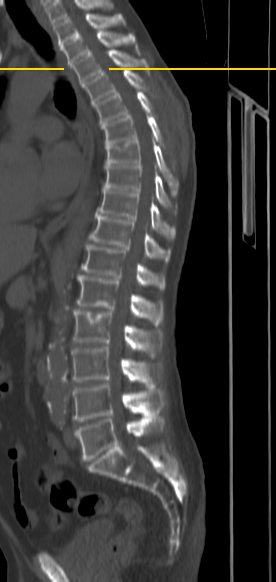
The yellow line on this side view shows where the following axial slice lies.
The slice is at T4.
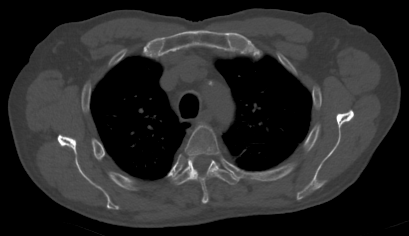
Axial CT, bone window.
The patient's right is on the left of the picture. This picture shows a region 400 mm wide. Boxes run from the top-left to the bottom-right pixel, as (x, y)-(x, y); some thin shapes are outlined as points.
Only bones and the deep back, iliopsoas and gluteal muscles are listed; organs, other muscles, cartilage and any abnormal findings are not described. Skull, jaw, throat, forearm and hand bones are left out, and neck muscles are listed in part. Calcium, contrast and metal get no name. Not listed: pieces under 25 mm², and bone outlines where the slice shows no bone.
| Structure | Location |
|---|---|
| T4 | (185, 125)-(218, 155) and (201, 179)-(207, 202) |
| part of T5 | (172, 160)-(196, 186) and (208, 161)-(236, 184) |
| left rib 1 | (245, 42)-(260, 57) |
| left rib 2 | (278, 55)-(296, 75) |
| left rib 3 | (312, 88)-(320, 109) |
| left rib 4 | (304, 126)-(318, 151) |
| left rib 5 | outline (219, 157) (246, 173) (287, 166) (291, 168) (272, 180) (257, 180) (246, 176) (238, 179) (221, 164) |
| right rib 2 | (108, 50)-(125, 67) |
| right rib 3 | (82, 84)-(89, 113) |
| right rib 4 | (93, 140)-(104, 160) |
| right rib 5 | (109, 172)-(137, 190) and (168, 155)-(184, 177) |
| sternum | (162, 30)-(228, 51) |
| left scapula | outline (348, 110) (353, 112) (353, 116) (340, 127) (339, 142) (318, 173) (319, 178) (325, 181) (297, 198) (297, 193) (311, 180) (321, 161) (337, 141) (336, 115) |
| right scapula | outline (59, 135) (75, 139) (80, 168) (107, 193) (117, 208) (108, 207) (103, 192) (81, 174) (75, 162) (74, 152) (69, 147) (59, 144) (57, 140) |
| left paraspinal muscles | (209, 180)-(239, 201) |
| right paraspinal muscles | (169, 182)-(199, 207) |